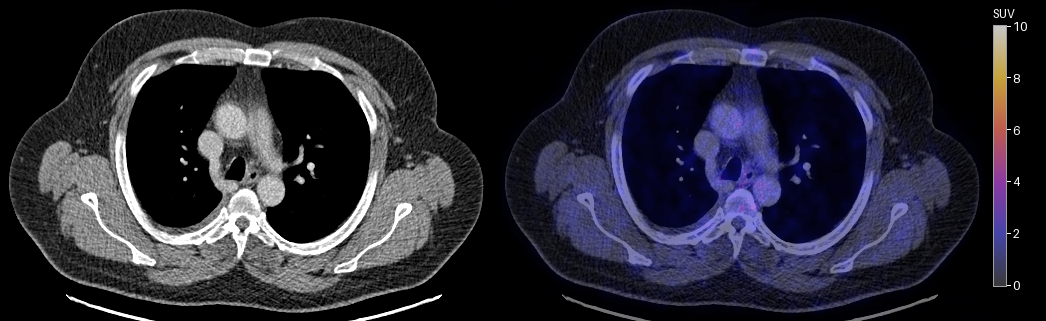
18F-FDG PET/CT, transverse slice; left: CT; right: fused PET/CT.
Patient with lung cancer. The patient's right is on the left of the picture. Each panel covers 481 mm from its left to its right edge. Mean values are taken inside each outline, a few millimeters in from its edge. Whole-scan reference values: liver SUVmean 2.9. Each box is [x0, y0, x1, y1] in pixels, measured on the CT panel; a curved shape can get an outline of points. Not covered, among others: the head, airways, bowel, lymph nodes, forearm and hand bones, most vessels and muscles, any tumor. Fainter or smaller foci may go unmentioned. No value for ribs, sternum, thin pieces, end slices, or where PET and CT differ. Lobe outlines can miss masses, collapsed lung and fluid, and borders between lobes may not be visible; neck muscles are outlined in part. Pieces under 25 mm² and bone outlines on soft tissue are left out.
Chest.
Lower lobe of the left lung, [267, 198, 338, 242], mean SUV 0.7, well below the liver. Upper lobe of the left lung, [262, 69, 369, 222], mean SUV 0.5, well below the liver. Upper lobe of the right lung, [127, 64, 234, 228], mean SUV 0.6, well below the liver. Aorta, [216, 104, 248, 139] and [256, 175, 285, 205], mean SUV 1.9, below the liver. Pulmonary artery at [253, 110, 275, 163]. Left paraspinal muscles, [247, 238, 280, 266], mean SUV 0.9. Right paraspinal muscles [202, 237, 235, 262]: mean SUV 0.9. Left scapula, outline 401,203 408,203 411,209 397,222 388,237 367,249 359,257 354,269 337,272 335,268 338,265 351,260 390,231 396,208, mean SUV 1.4. Right scapula, outline 86,193 96,196 102,223 152,258 152,264 135,262 130,248 101,226 93,209 81,198, mean SUV 1.1. Sternum: [242, 49, 270, 65]. Vertebrae (parts of two levels): [234, 189, 259, 210] and outline 231,214 241,214 233,220 233,225 238,231 236,233 233,230 228,230 215,241 207,242 207,238 213,232 228,222 and [245, 215, 258, 231] and [233, 232, 246, 254] and [259, 232, 272, 244]. Right ribs: [176, 52, 197, 63] and [130, 66, 155, 94] and outline 119,137 123,143 132,194 153,229 178,236 206,227 223,209 226,219 199,243 164,242 145,230 133,214 119,182 116,168. Left ribs: [313, 60, 342, 80] and [359, 92, 375, 133] and outline 372,180 375,181 374,188 365,213 340,242 320,253 295,253 282,249 259,224 258,218 263,213 267,224 291,243 325,240 350,219.